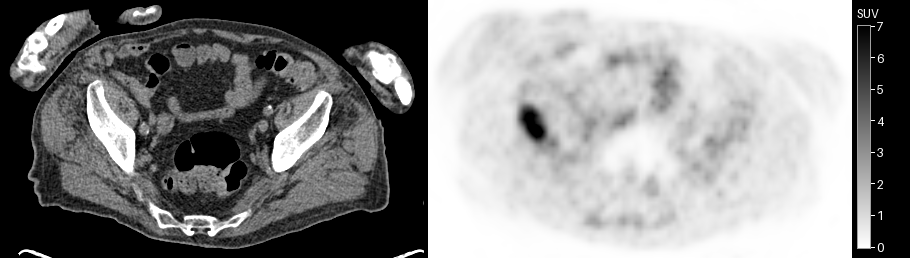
FDG PET/CT, axial slice; left: CT; right: PET, darker meaning more uptake.
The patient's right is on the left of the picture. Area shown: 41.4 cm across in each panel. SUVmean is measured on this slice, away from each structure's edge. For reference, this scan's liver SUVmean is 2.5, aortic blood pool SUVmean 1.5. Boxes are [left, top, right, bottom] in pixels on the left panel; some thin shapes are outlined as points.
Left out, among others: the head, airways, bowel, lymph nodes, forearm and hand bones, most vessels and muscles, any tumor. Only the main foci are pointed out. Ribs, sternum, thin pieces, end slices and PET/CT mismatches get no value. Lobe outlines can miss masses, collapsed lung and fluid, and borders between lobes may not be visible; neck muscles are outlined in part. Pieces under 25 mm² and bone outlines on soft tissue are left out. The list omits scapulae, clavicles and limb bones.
The slice passes through the pelvis.
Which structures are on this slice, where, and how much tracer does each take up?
Left iliac artery: [264, 105, 272, 115]. The right iliac artery is at [140, 122, 148, 133]. Left iliac vein: [258, 119, 268, 131]. Right iliac vein at [149, 116, 154, 124]. Left gluteus maximus outline 338,172 360,177 362,192 351,198 309,205 262,227 244,228 249,217 285,196 298,183: SUVmean 0.7. Right gluteus maximus outline 61,162 79,166 124,199 142,206 154,220 154,225 149,227 115,208 70,192 58,175 58,163: SUVmean 0.8. Left gluteus medius [293, 111, 374, 179]: SUVmean 0.8. Right gluteus medius outline 52,97 59,99 63,116 75,135 114,172 112,178 58,155 47,145 43,117 44,108: SUVmean 0.9. Left gluteus minimus, outline 343,100 349,100 353,110 342,133 313,155 304,156 306,149 330,127 337,106, SUVmean 0.8. Right gluteus minimus outline 70,88 79,92 86,119 102,142 103,153 84,138 69,115 66,92: SUVmean 0.8. The left iliopsoas is at outline 329,79 337,83 336,90 318,91 313,102 294,121 283,127 277,124 275,111 281,103, SUVmean 1.2. Right iliopsoas, outline 86,72 105,77 126,92 137,109 134,122 126,124 118,118 100,83 81,79, SUVmean 1.5. Left hip bone, [272, 91, 331, 171], SUVmean 2.1. The right hip bone is at [87, 82, 134, 173], SUVmean 2.3 away from the focus. Sacrum, outline 150,203 180,223 186,216 209,216 218,222 226,222 241,213 248,215 234,227 220,228 214,235 209,235 208,227 193,227 191,235 187,235 180,227 160,227 150,212, SUVmean 2.0.
There is a focus of increased uptake in the right hip bone (peak above SUV 7, the top of the scale), at [91, 106, 118, 142].